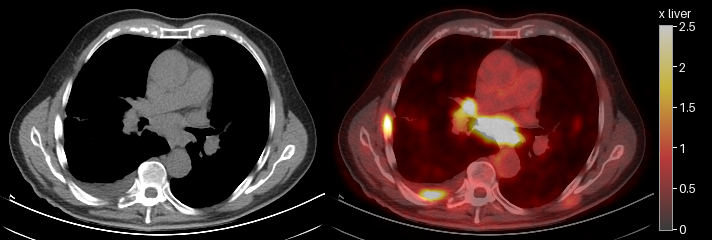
18F-FDG PET/CT, transverse slice; left: CT; right: fused PET/CT.
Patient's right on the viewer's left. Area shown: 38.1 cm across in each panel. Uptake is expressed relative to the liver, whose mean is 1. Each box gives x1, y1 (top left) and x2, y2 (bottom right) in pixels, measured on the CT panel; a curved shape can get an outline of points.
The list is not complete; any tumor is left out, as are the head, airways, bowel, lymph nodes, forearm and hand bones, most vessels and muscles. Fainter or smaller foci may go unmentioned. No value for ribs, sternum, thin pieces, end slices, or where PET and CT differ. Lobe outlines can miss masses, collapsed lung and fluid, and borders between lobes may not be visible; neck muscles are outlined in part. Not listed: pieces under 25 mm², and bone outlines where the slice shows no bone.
Thoracic level.
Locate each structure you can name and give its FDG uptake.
Outlined structures:
- Left lower lobe: x1=170 y1=144 x2=255 y2=206; mean uptake 0.4 times the liver's
- Right lower lobe: x1=65 y1=103 x2=168 y2=182; mean uptake 0.4 times the liver's
- Right middle lobe: x1=68 y1=67 x2=145 y2=115; mean uptake 0.3 times the liver's
- Left upper lobe: x1=184 y1=35 x2=269 y2=160; mean uptake 0.3 times the liver's
- Right upper lobe: x1=84 y1=35 x2=176 y2=82; mean uptake 0.2 times the liver's
- Aorta: x1=152 y1=52 x2=186 y2=87 and x1=165 y1=148 x2=191 y2=178; mean uptake 0.7 times the liver's
- Pulmonary artery: x1=142 y1=69 x2=209 y2=115 and x1=207 y1=139 x2=218 y2=152; mean uptake 0.8 times the liver's
- Left deep back muscles: x1=153 y1=205 x2=177 y2=219; mean uptake 0.5 times the liver's
- Right deep back muscles: x1=120 y1=204 x2=144 y2=217; mean uptake 0.7 times the liver's
- Left scapula: outline 289,145 293,146 294,148 291,156 280,160 275,165 271,174 263,182 250,192 244,193 246,189 254,186 270,173 275,162 280,157 284,149
- Right scapula: outline 33,128 40,136 41,144 49,156 52,167 63,177 65,182 54,174 44,152 32,141 31,132
- Sternum: x1=159 y1=28 x2=192 y2=37
- Vertebrae (parts of two levels): x1=139 y1=162 x2=165 y2=186 and outline 141,179 150,185 143,192 147,199 154,199 158,195 156,187 160,187 164,199 151,205 137,201 120,207 118,203 121,199 140,190 and x1=146 y1=208 x2=149 y2=222
- Right ribs: x1=86 y1=34 x2=111 y2=60 and x1=63 y1=83 x2=71 y2=106 and x1=55 y1=118 x2=61 y2=139 and x1=58 y1=149 x2=66 y2=167 and x1=127 y1=182 x2=137 y2=193 and x1=72 y1=186 x2=98 y2=205
- Left ribs: x1=241 y1=42 x2=265 y2=74 and x1=269 y1=105 x2=274 y2=132 and x1=257 y1=149 x2=268 y2=169 and x1=230 y1=179 x2=250 y2=201 and outline 167,184 171,194 183,205 190,208 192,212 182,211 168,200 163,191 164,186
An area of increased uptake lies in the chest, near the midline, next to the right lower lobe and the right middle lobe, covering x1=124 y1=98 x2=194 y2=145; peak over 2.5 x liver, where the scale ends. A focus of increased uptake lies in the chest, right of the midline, next to a right rib, at x1=90 y1=189 x2=116 y2=201; peak over 2.5 x liver, where the scale ends. Focal uptake at the edge of a right rib, at x1=53 y1=114 x2=63 y2=131: peak over 2.5 x liver, where the scale ends.